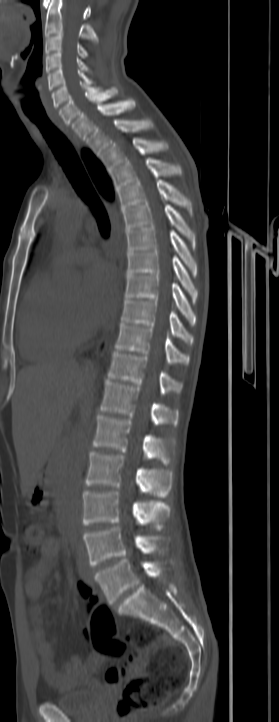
Sagittal CT following the curve of the spine, bone window.
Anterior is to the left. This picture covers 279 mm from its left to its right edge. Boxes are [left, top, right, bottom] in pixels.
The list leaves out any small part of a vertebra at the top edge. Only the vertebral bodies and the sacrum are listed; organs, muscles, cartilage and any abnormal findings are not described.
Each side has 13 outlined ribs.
Levels are numbered from the top of the neck down, with 7 cervical, then 12 thoracic (whether or not they carry ribs), then lumbar. Counted this way, this spine has six lumbar vertebrae, the last being L6. Such a spine can be numbered in other ways too.
C2 at [45, 0, 62, 36] (only partly shown). The C3 vertebra is at [45, 37, 60, 50]. C4: [45, 54, 60, 69]. C5: [48, 72, 63, 86]. C6: [53, 89, 68, 104]. C7 at [61, 103, 77, 122]. T1: [73, 117, 93, 137]. The T2 vertebra is at [88, 132, 108, 152]. T3: [102, 147, 123, 169]. T4 at [110, 165, 136, 187]. T5: [118, 185, 143, 205]. T6 at [124, 205, 151, 227]. The T7 vertebra is at [127, 228, 156, 249]. T8 at [128, 253, 158, 272]. T9 at [127, 278, 158, 297]. T10 at [123, 301, 155, 325]. T11 at [117, 326, 151, 353]. The T12 vertebra is at [109, 354, 146, 381]. L1 at [102, 382, 138, 414]. L2: [95, 419, 130, 448]. L3: [86, 452, 123, 485]. L4: [83, 492, 118, 522]. The L5 vertebra is at [85, 528, 124, 563]. The L6 vertebra is at [97, 561, 135, 600]. The sacrum and coccyx are at [118, 584, 204, 713].